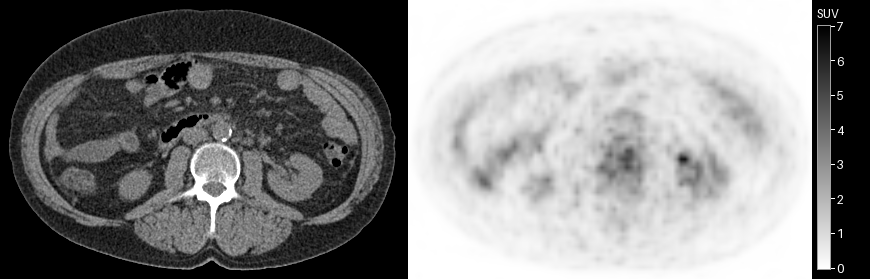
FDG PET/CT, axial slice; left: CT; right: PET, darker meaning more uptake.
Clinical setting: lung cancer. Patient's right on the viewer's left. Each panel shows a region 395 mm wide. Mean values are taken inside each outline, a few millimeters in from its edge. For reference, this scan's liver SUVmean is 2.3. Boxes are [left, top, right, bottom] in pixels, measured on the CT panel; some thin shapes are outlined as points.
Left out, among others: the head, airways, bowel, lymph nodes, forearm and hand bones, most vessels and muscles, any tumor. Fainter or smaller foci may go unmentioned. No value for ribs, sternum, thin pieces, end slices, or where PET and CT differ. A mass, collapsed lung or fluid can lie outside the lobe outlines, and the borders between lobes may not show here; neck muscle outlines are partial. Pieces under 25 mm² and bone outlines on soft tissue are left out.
Abdominal level.
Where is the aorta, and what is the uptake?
At [212, 120, 231, 139]; SUVmean about 1.9, below the liver.
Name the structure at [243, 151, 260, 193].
Left psoas, SUVmean about 1.1.
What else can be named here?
Inferior vena cava: [183, 127, 206, 143]; SUVmean about 1.6, below the liver
Left kidney: [267, 154, 322, 201]; SUVmean about 2.5, similar to the liver
Right kidney: [120, 170, 151, 199]; SUVmean about 2.3, similar to the liver
Right deep back muscles: [138, 204, 208, 250]; SUVmean about 0.8
Right psoas: [164, 148, 188, 189]; SUVmean about 1.2
Vertebra: [183, 144, 239, 232]; SUVmean about 3.5
Left deep back muscles: [218, 205, 286, 252]; SUVmean about 0.9
Increased uptake in or close to the left kidney lies at [270, 154, 280, 164]; peak SUV 6.4 in this picture.